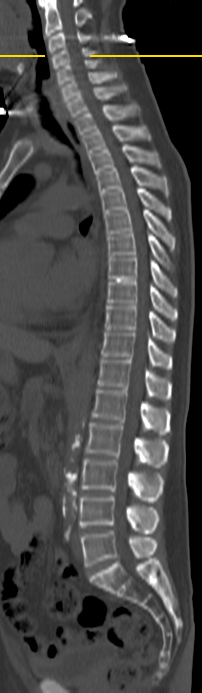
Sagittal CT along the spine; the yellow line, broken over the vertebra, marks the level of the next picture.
Level: C4.
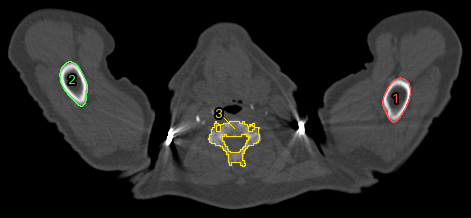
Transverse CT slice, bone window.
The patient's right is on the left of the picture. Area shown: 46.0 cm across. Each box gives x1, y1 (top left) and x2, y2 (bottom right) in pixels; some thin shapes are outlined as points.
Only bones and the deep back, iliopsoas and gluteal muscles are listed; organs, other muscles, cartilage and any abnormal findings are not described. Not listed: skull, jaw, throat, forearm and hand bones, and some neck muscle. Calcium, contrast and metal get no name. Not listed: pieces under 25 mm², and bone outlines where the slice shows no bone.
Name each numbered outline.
1: left humerus
2: right humerus
3: C4